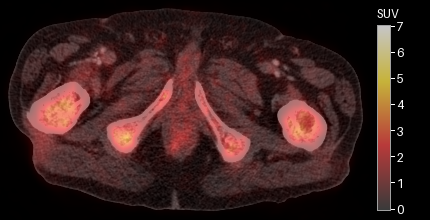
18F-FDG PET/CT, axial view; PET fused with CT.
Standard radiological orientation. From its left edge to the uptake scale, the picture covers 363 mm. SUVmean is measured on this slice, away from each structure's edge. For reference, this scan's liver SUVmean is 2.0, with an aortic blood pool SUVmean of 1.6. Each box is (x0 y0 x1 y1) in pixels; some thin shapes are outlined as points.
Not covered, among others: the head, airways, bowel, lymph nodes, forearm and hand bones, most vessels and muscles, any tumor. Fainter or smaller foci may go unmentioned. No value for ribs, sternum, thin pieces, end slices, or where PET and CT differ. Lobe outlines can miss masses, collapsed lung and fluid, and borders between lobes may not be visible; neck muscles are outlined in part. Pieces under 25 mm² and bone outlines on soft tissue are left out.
The slice passes through the pelvis.
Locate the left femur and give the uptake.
At (277 100 326 151); mean SUV 2.5.
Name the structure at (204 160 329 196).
Left gluteus maximus, mean SUV 0.5.
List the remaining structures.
Left ischiopubic ramus and ischium: outline 196,81 218,119 248,138 248,150 240,159 229,162 216,147 215,135 195,99; mean SUV 2.1
Right gluteus maximus: (33 135 151 190); mean SUV 0.7
Left iliopsoas muscle: (284 89 298 102)
Right ischiopubic ramus and ischium: outline 169,80 172,80 171,96 141,129 135,147 126,153 116,150 107,136 107,126 140,115; mean SUV 2.6
Right femur: (27 82 89 133); mean SUV 2.5
Right iliopsoas muscle: (72 64 91 82); mean SUV 1.4